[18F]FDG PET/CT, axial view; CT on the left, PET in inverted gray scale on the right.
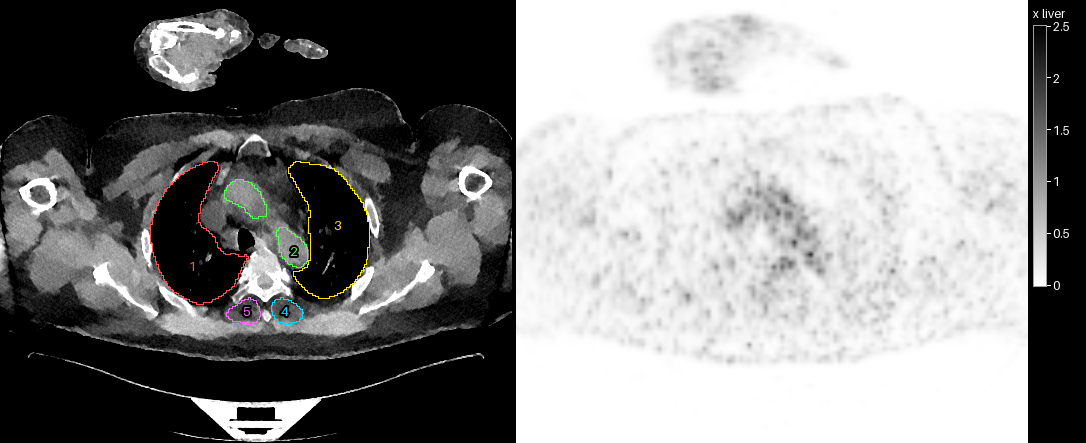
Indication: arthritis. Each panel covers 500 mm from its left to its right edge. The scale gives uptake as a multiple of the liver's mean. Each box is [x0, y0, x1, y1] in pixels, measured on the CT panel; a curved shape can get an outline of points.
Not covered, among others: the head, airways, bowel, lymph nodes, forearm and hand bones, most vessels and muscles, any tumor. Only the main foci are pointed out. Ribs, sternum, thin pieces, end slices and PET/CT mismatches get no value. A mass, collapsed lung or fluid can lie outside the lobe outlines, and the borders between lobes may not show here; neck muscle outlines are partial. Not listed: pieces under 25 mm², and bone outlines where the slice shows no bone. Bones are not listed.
Thoracic level.
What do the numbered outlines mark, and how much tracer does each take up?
1: right upper lobe, mean uptake 0.2 times the liver's
2: aorta, mean uptake 0.8 times the liver's
3: left upper lobe, mean uptake 0.2 times the liver's
4: left deep back muscles, mean uptake 0.3 times the liver's
5: right deep back muscles, mean uptake 0.4 times the liver's